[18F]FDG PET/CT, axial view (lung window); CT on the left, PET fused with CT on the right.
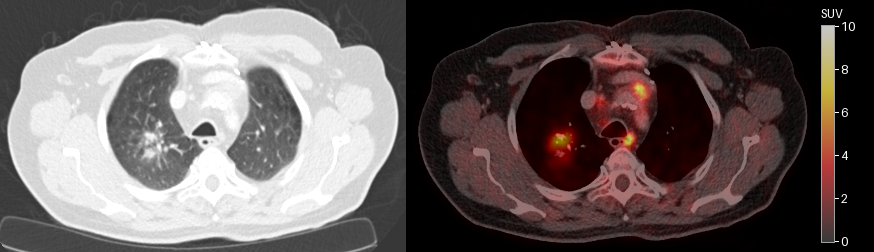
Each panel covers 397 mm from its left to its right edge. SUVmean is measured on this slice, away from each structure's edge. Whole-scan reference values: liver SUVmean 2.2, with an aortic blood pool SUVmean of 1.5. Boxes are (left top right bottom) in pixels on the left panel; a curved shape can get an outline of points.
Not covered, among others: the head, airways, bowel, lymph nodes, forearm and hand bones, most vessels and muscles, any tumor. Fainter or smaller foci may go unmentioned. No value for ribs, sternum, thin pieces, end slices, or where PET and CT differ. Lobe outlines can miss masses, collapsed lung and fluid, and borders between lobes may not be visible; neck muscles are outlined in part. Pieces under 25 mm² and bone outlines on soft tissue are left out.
Thoracic level.
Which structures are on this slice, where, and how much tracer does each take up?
Upper lobe of the left lung, (228 67 301 181), mean SUV 0.6, well below the liver. Upper lobe of the right lung (106 59 202 189): mean SUV 0.7, well below the liver. Left paraspinal muscles (218 194 248 215): mean SUV 1.1. Right paraspinal muscles (175 197 210 218): mean SUV 1.0. The left scapula is at outline 343,135 348,136 348,141 337,150 335,164 321,185 321,192 331,196 330,199 321,204 307,198 283,210 287,199 308,193 320,182 333,161 333,138. Right scapula: outline 65,148 75,148 78,151 81,175 96,192 121,204 134,214 125,210 103,212 101,210 105,202 80,178 76,160 64,153. The sternum is at (185 42 234 65). Vertebrae (parts of two levels): (198 148 228 167) and outline 203,171 222,171 232,187 244,188 248,195 223,192 212,203 198,193 178,200 178,194 193,187. The right ribs are at (129 51 154 69) and (98 110 107 150) and outline 192,167 197,172 195,181 168,192 165,198 145,200 131,192 128,187 130,185 138,190 170,190 190,175. The left ribs are at (288 77 308 124) and (280 157 302 183) and (227 165 256 192).
A focus of increased uptake lies in the chest, near the midline, next to the spine, at (211 131 225 148); SUV up to 8.9 here. A focus of increased uptake lies in the chest, left of the midline, at (221 80 238 103); SUV up to 8.2 here. Focal uptake in the right lung field, in or next to the upper lobe of the right lung, at (138 130 163 159): SUV up to 7.1 here.